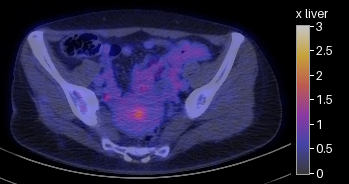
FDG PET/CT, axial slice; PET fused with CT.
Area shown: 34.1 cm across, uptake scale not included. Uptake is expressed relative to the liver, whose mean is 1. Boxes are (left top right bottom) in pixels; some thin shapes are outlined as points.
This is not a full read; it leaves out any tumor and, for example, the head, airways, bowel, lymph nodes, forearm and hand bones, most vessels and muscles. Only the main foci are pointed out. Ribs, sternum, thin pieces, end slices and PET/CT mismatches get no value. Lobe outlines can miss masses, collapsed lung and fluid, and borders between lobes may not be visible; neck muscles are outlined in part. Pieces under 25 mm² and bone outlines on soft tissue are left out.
Pelvic level.
The left external iliac vein is at (177 80 187 90). Right external iliac vein at (95 77 103 85). Left gluteus maximus, outline 246,100 250,102 251,114 242,128 231,134 200,142 182,152 174,151 175,144 183,136 208,122 229,115, about 0.2 x liver. Right gluteus maximus, outline 38,104 45,106 57,118 92,135 101,149 92,149 54,130 43,119, about 0.3 x liver. The left gluteus medius is at outline 247,51 252,52 255,61 247,97 228,110 209,116 216,102 238,77, about 0.3 x liver. Right gluteus medius outline 25,58 33,63 65,100 70,109 68,116 53,111 32,87 23,66: about 0.3 x liver. Left gluteus minimus: outline 241,46 245,48 241,69 232,83 222,92 218,92. The right gluteus minimus is at (34 60 53 81). Left iliopsoas muscle outline 227,43 230,46 229,51 208,83 194,87 183,77 181,67 185,62 194,61 201,66 213,62 221,55: about 0.3 x liver. Right iliopsoas muscle (51 57 99 85): about 0.3 x liver. Left iliac bone outline 233,33 242,35 243,40 237,48 228,74 206,108 198,116 190,117 186,108 187,99 194,90 209,83 218,72 230,51: about 0.5 x liver. Right iliac bone outline 35,31 42,33 46,53 59,75 91,93 94,124 86,124 72,111 62,87 34,54 28,36: about 0.6 x liver. Sacrum at outline 103,139 119,147 143,149 167,146 168,151 164,156 152,153 146,161 142,161 139,155 133,155 127,160 121,153 105,149 and (92 95 97 108).